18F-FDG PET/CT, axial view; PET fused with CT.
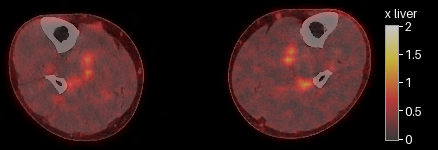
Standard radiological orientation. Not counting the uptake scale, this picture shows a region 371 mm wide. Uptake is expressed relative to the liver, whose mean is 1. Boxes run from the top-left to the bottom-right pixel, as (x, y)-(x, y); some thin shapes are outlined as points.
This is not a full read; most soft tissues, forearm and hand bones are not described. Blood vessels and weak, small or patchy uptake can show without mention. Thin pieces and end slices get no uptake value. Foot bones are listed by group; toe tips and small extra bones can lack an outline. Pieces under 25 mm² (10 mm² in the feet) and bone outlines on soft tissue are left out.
The slice passes through the lower legs.
| Structure | Location | Uptake |
|---|---|---|
| left fibula | (313, 70)-(330, 87) | - |
| right fibula | (47, 74)-(66, 93) | - |
| left tibia | (301, 11)-(338, 47) | about 0.1 x liver |
| right tibia | (41, 16)-(79, 52) | about 0.1 x liver |
There is a focus of increased uptake in the left lower leg, next to the left fibula (up to 1.1 x liver), at (299, 80)-(311, 88). Blood vessels and other physiologic uptake can look like this, as can disease.